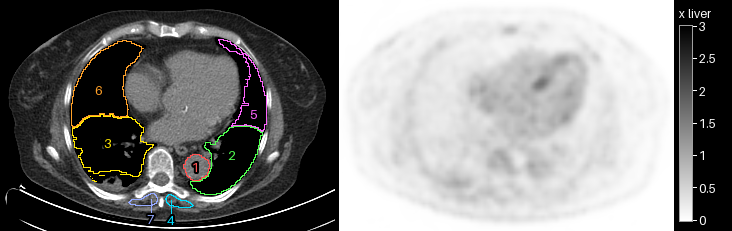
[18F]FDG PET/CT, transverse slice; left: CT; right: PET, darker meaning more uptake.
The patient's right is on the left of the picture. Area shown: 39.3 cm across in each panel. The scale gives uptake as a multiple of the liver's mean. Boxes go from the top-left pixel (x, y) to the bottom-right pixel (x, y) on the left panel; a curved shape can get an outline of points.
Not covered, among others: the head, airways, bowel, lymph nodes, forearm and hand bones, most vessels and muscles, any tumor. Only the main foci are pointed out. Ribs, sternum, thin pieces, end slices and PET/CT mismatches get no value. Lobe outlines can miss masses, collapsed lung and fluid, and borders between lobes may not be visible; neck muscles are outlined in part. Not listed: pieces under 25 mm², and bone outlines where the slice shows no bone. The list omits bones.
The slice passes through the chest.
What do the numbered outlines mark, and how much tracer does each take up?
1: aorta, about 0.8 x liver
2: lower lobe of the left lung, about 0.4 x liver
3: lower lobe of the right lung, about 0.4 x liver
4: left paraspinal muscles
5: upper lobe of the left lung, about 0.2 x liver
6: middle lobe of the right lung, about 0.3 x liver
7: right paraspinal muscles
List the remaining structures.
Heart muscle: outline (218, 57) (228, 57) (235, 62) (239, 71) (240, 88) (231, 113) (213, 126) (209, 122) (225, 107) (231, 93) (232, 78) (228, 68) (224, 65) (216, 66) (201, 89) (196, 92) (185, 89) (185, 86) (206, 63); about 1.2 x liver
Left atrium: (149, 109) to (207, 143); about 0.8 x liver
Right atrium: (124, 70) to (160, 113); about 0.8 x liver
Left ventricle: (181, 66) to (231, 121); about 0.8 x liver
Right ventricle: (155, 50) to (211, 85); about 0.7 x liver